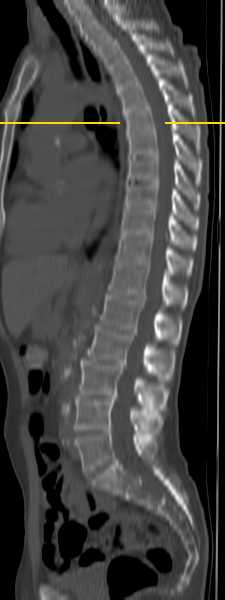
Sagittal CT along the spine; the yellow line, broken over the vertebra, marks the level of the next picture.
The line crosses the T6 vertebral body.
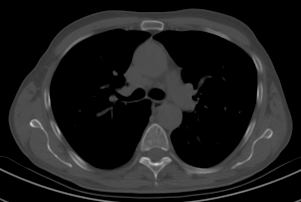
CT, axial slice, bone window.
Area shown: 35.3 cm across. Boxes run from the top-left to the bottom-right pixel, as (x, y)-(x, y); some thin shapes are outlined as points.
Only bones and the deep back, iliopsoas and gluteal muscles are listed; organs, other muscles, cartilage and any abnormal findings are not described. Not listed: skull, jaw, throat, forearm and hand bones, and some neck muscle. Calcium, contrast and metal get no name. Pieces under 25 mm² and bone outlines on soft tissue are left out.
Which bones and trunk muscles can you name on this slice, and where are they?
The T6 vertebra is at (141, 124)-(168, 150) and outline (141, 158) (152, 163) (160, 163) (168, 158) (170, 161) (155, 177) (153, 172) (140, 162). Part of T7 at (142, 157)-(149, 160). Left 3rd rib: (207, 29)-(229, 39). Left 4th rib: (252, 55)-(261, 72). The left 5th rib is at (257, 84)-(262, 104). The left 6th rib is at (242, 121)-(254, 145). Left 7th rib at (188, 168)-(217, 173). Right 3rd rib: (63, 35)-(88, 54). The right 4th rib is at (45, 91)-(49, 110). The right 5th rib is at (50, 121)-(60, 140). Right 6th rib: (69, 152)-(88, 170). Sternum: (140, 20)-(163, 29). The left scapula is at (233, 128)-(272, 167). Right scapula: outline (32, 119) (36, 119) (41, 123) (47, 133) (51, 150) (59, 158) (69, 163) (70, 166) (58, 159) (48, 149) (45, 133) (39, 127) (30, 125). Left deep back muscles: (161, 165)-(184, 180). The right deep back muscles are at (127, 166)-(151, 181).